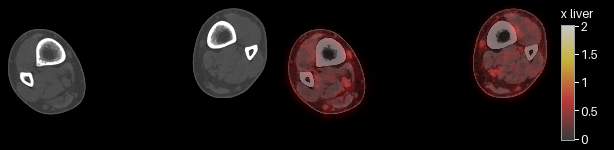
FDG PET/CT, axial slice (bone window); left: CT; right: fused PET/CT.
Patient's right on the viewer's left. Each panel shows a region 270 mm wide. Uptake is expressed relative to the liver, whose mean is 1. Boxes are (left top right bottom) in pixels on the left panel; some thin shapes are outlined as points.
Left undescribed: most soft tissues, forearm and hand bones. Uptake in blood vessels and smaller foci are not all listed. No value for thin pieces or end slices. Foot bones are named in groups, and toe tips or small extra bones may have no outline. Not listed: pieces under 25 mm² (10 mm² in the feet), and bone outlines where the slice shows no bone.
Lower legs.
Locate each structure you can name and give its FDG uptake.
| Structure | Location | Uptake |
|---|---|---|
| left fibula | (245 43 258 59) | - |
| right fibula | (20 71 34 85) | - |
| left tibia | (207 20 237 48) | mean uptake 0.1 times the liver's |
| right tibia | (35 37 65 65) | mean uptake 0.1 times the liver's |